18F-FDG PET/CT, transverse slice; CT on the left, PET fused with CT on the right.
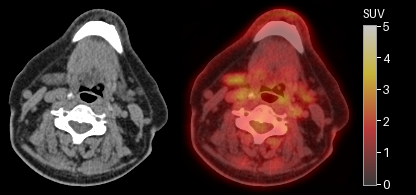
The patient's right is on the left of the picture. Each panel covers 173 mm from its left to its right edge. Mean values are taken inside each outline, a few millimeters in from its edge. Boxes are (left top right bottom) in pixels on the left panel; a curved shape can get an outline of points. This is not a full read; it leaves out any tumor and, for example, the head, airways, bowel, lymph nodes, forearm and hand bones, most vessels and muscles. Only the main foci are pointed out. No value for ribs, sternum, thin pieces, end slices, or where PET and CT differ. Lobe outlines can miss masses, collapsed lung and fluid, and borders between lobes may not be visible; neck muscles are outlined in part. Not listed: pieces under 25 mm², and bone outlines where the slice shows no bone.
Level of the middle cervical spine.
The cervical vertebra is at (51 106 104 143), SUVmean 2.1.